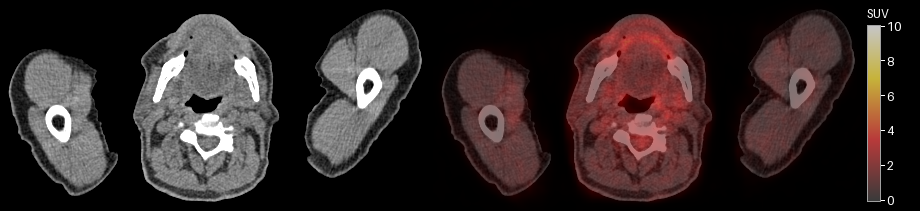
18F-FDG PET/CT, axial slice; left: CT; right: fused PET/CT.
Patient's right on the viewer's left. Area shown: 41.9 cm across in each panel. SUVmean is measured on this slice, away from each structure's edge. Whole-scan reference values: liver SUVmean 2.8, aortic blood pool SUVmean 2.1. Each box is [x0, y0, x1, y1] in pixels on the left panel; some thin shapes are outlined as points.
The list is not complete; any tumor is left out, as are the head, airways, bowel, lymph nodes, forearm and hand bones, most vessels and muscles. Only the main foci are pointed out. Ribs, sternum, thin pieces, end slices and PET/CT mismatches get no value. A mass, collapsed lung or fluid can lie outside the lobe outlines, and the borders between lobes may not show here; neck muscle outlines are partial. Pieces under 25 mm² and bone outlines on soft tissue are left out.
Level of the upper cervical spine.
Outlined structures:
Left humerus: [356, 66, 381, 107]; mean SUV 0.7
Right humerus: [46, 104, 70, 141]; mean SUV 0.6
Cervical vertebrae (parts of two levels): [202, 114, 218, 121] and outline 197,122 204,128 215,128 219,122 224,128 232,127 223,131 227,136 230,134 232,150 221,149 207,158 202,157 194,144 181,138 181,134 185,130 192,131 198,147 207,153 219,146 221,136 197,132